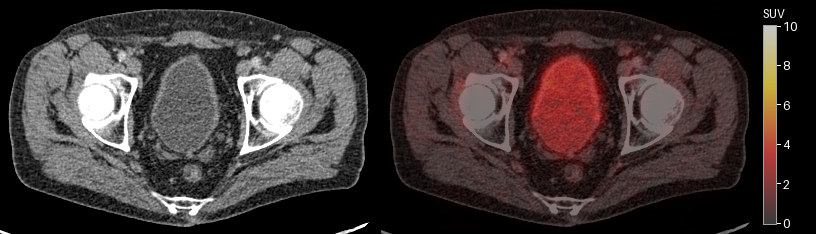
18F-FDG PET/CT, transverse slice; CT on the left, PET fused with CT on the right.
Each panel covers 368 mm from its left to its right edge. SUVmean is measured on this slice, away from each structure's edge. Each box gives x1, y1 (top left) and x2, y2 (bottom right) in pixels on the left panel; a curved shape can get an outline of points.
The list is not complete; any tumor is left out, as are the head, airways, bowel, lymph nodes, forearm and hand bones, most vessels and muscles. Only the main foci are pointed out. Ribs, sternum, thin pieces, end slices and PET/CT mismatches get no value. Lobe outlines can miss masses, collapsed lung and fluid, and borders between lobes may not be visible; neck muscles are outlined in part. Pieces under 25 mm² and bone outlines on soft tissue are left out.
Pelvis.
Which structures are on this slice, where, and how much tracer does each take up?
On this slice:
Bladder: x1=152 y1=55 x2=218 y2=133; SUV up to 4.3 here
Left external iliac or femoral artery: x1=251 y1=56 x2=262 y2=66
Right external iliac or femoral artery: x1=117 y1=51 x2=125 y2=61
Left external iliac or femoral vein: x1=237 y1=60 x2=251 y2=75
Right external iliac or femoral vein: x1=126 y1=57 x2=140 y2=73
Left gluteus maximus: outline 338,139 345,139 344,152 330,172 288,179 258,190 236,203 218,203 226,185 243,171 298,148 328,144; mean SUV 0.5
Right gluteus maximus: outline 35,133 51,144 83,151 128,174 148,191 156,206 126,203 46,172 32,150 31,139; mean SUV 0.5
Left gluteus medius: x1=312 y1=80 x2=350 y2=141; mean SUV 0.6
Right gluteus medius: x1=23 y1=62 x2=59 y2=138; mean SUV 0.7
Left gluteus minimus: x1=297 y1=71 x2=328 y2=135; mean SUV 0.6
Right gluteus minimus: outline 58,71 63,73 62,92 68,107 88,135 74,132 55,109 52,96; mean SUV 0.6
Left iliopsoas muscle: x1=263 y1=50 x2=302 y2=76; mean SUV 0.8
Right iliopsoas muscle: x1=78 y1=42 x2=117 y2=72; mean SUV 0.7
Left pelvic bone around the acetabulum: x1=237 y1=74 x2=291 y2=155; mean SUV 0.4
Right pelvic bone around the acetabulum: x1=83 y1=73 x2=137 y2=150; mean SUV 0.4
Sacrum: x1=152 y1=193 x2=210 y2=215; mean SUV 0.4
Left femur: x1=259 y1=81 x2=304 y2=126; mean SUV 0.3
Right femur: x1=76 y1=84 x2=114 y2=120; mean SUV 0.3
Increased uptake in or close to the bladder lies at x1=166 y1=81 x2=171 y2=85; SUV up to 4.3 here.